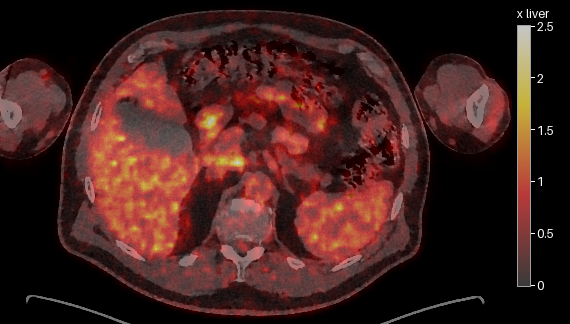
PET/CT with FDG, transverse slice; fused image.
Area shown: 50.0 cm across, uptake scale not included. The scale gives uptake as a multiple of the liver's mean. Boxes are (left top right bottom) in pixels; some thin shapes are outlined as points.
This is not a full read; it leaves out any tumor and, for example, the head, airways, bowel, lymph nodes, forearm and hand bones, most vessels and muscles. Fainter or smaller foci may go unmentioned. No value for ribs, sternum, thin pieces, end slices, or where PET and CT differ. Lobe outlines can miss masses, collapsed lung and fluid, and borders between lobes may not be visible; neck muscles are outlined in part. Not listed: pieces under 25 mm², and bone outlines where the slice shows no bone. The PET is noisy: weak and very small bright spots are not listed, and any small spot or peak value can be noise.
The slice passes through the abdomen.
The left adrenal gland is at (281 173 294 192). Right adrenal gland at (206 172 220 178). The liver is at (90 61 198 254), mean uptake on this slice 0.9 times the whole liver's mean. The pancreas is at (278 153 331 183) and (218 126 244 148), mean uptake 0.6 times the liver's. Spleen, (296 181 393 260), mean uptake 0.9 times the liver's. Stomach (199 106 231 126): mean uptake 1.2 times the liver's; within 1 cm of its outline or inside it: peak uptake 2.4 times the liver's mean. Aorta (245 172 271 200): mean uptake 0.8 times the liver's. Inferior vena cava: (206 160 231 174). Portal and splenic vein at (213 141 232 155) and (261 146 277 169). Left deep back muscles, (248 259 323 293), mean uptake 0.3 times the liver's. Right deep back muscles, (157 256 234 290), mean uptake 0.3 times the liver's. The left humerus is at (467 83 489 126), mean uptake 0.2 times the liver's. Right humerus (0 95 22 128): mean uptake 0.2 times the liver's. Vertebrae (parts of two levels): (226 199 264 223) and (221 244 234 252) and (249 247 263 252) and outline 222,252 235,253 241,259 249,253 263,252 260,257 244,265 244,278 241,281 236,281 238,272 236,265 232,260 224,257. The right ribs are at (91 104 100 130) and (86 177 94 203) and (118 242 145 261) and (179 254 197 266). The left ribs are at (403 127 408 147) and (391 194 402 220) and (331 256 360 270) and (286 258 303 267).